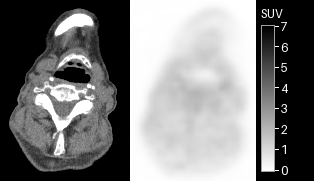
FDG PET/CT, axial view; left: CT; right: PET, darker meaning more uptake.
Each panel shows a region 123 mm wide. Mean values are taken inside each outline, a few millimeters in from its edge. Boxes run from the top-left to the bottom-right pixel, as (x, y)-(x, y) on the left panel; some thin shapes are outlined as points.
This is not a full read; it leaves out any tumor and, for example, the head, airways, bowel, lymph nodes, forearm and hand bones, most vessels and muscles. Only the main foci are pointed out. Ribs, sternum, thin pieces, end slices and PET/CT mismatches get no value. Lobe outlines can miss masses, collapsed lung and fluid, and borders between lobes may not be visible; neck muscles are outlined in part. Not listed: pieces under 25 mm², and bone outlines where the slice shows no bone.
Level of the middle cervical spine.
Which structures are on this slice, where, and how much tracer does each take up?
On this slice:
- Left deep back muscles (part): (68, 137)-(84, 153)
- Right deep back muscles (part): (30, 127)-(47, 146)
- Cervical vertebrae (parts of three levels): (35, 82)-(86, 99) and (85, 94)-(94, 99) and outline (38, 94) (46, 94) (52, 109) (61, 120) (81, 100) (89, 100) (92, 104) (86, 113) (76, 113) (63, 129) (58, 130) (50, 111) (41, 101) (36, 101) and (55, 136)-(64, 155); SUVmean about 1.9